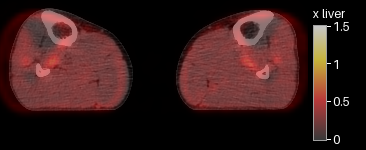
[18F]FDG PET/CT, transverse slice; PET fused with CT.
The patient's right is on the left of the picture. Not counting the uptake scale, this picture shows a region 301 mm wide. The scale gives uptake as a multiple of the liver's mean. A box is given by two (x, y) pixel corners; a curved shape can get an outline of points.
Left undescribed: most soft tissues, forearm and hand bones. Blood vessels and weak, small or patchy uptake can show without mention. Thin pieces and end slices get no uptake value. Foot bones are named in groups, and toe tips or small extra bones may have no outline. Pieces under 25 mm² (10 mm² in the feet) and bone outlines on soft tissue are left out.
The slice passes through the lower legs.
Left fibula at (257, 66)-(268, 78). Right fibula: (36, 64)-(49, 76). The left tibia is at (233, 10)-(273, 45), mean uptake 0.2 times the liver's. The right tibia is at (41, 10)-(77, 46), mean uptake 0.3 times the liver's.